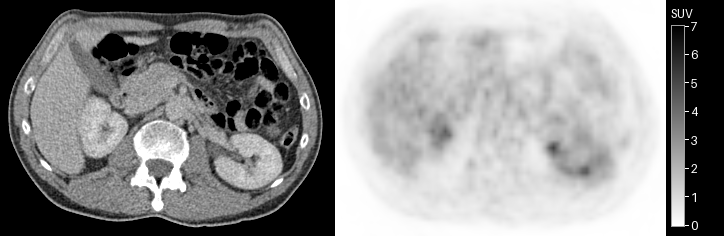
18F-FDG PET/CT, transverse slice; CT on the left, PET in inverted gray scale on the right.
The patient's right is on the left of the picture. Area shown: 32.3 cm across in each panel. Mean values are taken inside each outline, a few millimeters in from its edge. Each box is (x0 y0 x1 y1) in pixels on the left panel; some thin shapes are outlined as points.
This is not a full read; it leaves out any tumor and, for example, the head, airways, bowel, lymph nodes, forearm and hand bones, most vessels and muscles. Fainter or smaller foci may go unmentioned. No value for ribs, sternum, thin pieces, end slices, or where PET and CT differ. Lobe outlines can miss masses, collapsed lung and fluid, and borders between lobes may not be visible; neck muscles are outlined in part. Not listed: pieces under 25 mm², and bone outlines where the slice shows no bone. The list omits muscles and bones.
Abdomen.
[{"structure": "gallbladder", "location": "(70 42 111 89)", "uptake": "SUVmean 1.7"}, {"structure": "left kidney", "location": "(215 133 281 188)", "uptake": "SUVmean 2.5"}, {"structure": "right kidney", "location": "(81 98 128 157)", "uptake": "SUVmean 2.4"}, {"structure": "liver", "location": "(30 44 89 172) and (75 30 106 51) and (122 36 155 45)", "uptake": "SUVmean 2.0"}, {"structure": "pancreas", "location": "(130 62 177 95)", "uptake": "SUVmean 1.8"}, {"structure": "aorta", "location": "(165 99 186 118)", "uptake": "SUVmean 1.7"}, {"structure": "inferior vena cava", "location": "(125 95 157 114)", "uptake": "SUVmean 1.7"}]
On PET there is increased uptake at (214 144 221 152) and (246 168 252 173), in or next to the left kidney (highest among them: peak SUV 5.1 in this picture).